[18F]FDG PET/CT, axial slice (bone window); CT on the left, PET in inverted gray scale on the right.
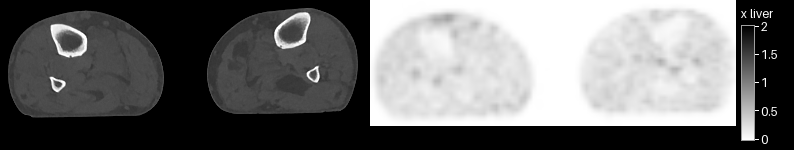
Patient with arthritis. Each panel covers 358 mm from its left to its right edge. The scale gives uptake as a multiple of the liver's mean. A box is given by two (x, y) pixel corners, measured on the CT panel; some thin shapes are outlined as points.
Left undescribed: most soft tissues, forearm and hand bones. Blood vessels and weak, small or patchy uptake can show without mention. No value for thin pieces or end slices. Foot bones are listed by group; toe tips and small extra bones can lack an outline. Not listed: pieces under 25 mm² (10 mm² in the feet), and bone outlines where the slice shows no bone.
The slice passes through the lower legs.
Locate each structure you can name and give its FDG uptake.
Left fibula at (307, 66)-(320, 82). Right fibula: (49, 75)-(65, 91). Left tibia (275, 11)-(311, 48): mean uptake 0.1 times the liver's. The right tibia is at (49, 23)-(88, 57), mean uptake 0.1 times the liver's.